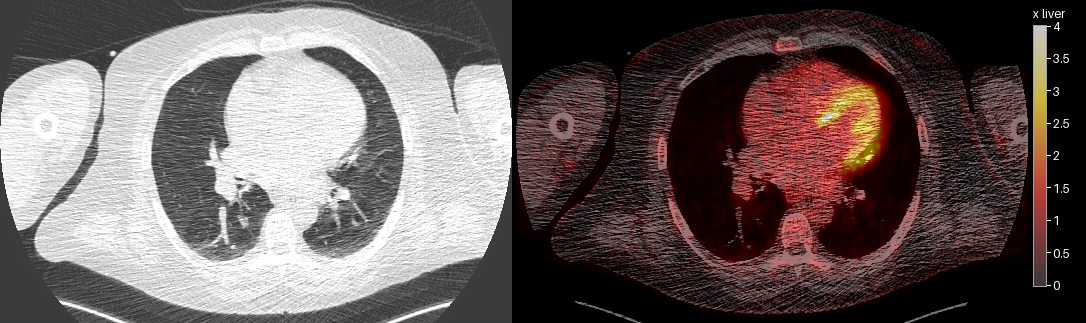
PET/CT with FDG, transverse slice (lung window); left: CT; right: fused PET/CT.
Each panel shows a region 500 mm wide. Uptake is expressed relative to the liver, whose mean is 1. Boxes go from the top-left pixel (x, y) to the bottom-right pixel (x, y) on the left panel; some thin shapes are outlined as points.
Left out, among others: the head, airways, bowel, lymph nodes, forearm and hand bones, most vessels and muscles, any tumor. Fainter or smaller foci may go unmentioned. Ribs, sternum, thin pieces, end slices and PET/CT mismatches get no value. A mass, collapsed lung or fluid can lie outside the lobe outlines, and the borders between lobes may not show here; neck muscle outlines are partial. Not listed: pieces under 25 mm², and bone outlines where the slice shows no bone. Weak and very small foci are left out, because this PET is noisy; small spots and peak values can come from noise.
Chest.
Anatomy and uptake:
- Left lower lobe: (302, 185) to (392, 258); mean uptake 0.3 times the liver's
- Right lower lobe: (181, 187) to (272, 261); mean uptake 0.3 times the liver's
- Right middle lobe: (172, 56) to (263, 189); mean uptake 0.2 times the liver's
- Left upper lobe: (301, 47) to (401, 198); mean uptake 0.5 times the liver's
- Right upper lobe: outline (216, 59) (194, 88) (178, 102) (171, 125) (171, 140) (178, 157) (196, 181) (215, 192) (205, 212) (179, 237) (164, 212) (153, 178) (150, 156) (156, 119) (170, 89) (199, 67); mean uptake 0.2 times the liver's
- Myocardium: (299, 85) to (365, 159); mean uptake 2.6 times the liver's
- Left atrium: (252, 137) to (319, 185); mean uptake 1.0 times the liver's
- Right atrium: (225, 82) to (256, 138); mean uptake 0.9 times the liver's
- Left ventricle: (309, 102) to (350, 148) and (299, 118) to (302, 130)
- Right ventricle: (259, 61) to (336, 111); mean uptake 1.2 times the liver's
- Aorta: (255, 106) to (283, 134) and (290, 199) to (315, 224); mean uptake 0.9 times the liver's
- Left deep back muscles: (286, 265) to (325, 284); mean uptake 0.4 times the liver's
- Right deep back muscles: (231, 265) to (276, 285); mean uptake 0.4 times the liver's
- Left humerus: (494, 116) to (511, 143); mean uptake 0.3 times the liver's
- Right humerus: (33, 112) to (58, 139); mean uptake 0.3 times the liver's
- Sternum: (259, 36) to (287, 51)
- Vertebrae (parts of two levels): outline (280, 213) (291, 220) (296, 237) (294, 251) (312, 265) (304, 267) (293, 261) (266, 262) (248, 268) (252, 260) (264, 254) (284, 257) (291, 251) (284, 241) (276, 241) (270, 246) (266, 241) (268, 219) and (279, 266) to (284, 274); mean uptake 1.0 times the liver's
- Right ribs: (165, 68) to (185, 86) and (141, 137) to (150, 168) and outline (152, 199) (159, 205) (170, 224) (176, 246) (200, 266) (190, 262) (169, 239) (157, 218)
- Left ribs: (363, 58) to (376, 72) and (402, 118) to (412, 148) and outline (402, 194) (399, 214) (382, 245) (369, 258) (349, 264) (365, 257) (372, 249)